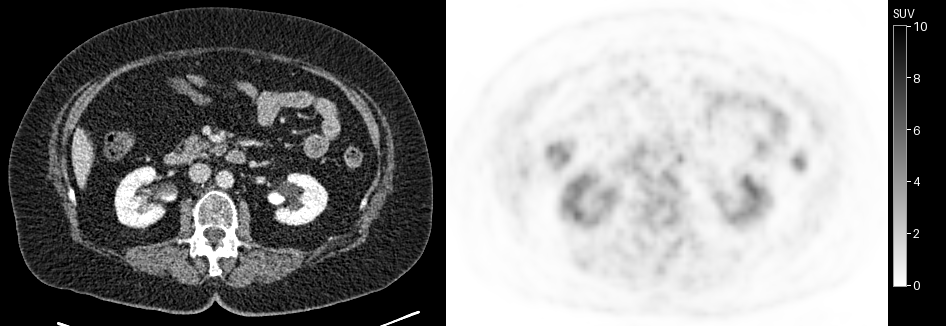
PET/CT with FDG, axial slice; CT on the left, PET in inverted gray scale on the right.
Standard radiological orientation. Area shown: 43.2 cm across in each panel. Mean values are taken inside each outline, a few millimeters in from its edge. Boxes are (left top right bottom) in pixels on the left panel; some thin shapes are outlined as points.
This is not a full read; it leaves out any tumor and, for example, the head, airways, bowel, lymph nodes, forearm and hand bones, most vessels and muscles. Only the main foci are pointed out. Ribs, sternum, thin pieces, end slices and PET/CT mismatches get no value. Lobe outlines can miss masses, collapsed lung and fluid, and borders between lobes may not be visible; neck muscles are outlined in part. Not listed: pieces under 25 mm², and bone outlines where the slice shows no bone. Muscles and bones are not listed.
Abdomen.
On this slice:
- Left kidney: (276 173 327 224); SUVmean 3.5
- Right kidney: (114 167 164 227); SUVmean 3.6
- Liver: (71 128 93 187)
- Pancreas: (184 134 209 156) and (210 147 221 152); SUVmean 2.3
- Aorta: (216 170 233 187); SUVmean 3.2
- Inferior vena cava: (188 164 210 183); SUVmean 2.4
On PET there is increased uptake at (300 179 311 197), in or next to the left kidney (peak SUV 5.6 in this picture). Increased uptake in or close to the right kidney lies at (129 211 134 218); peak SUV 5.5 in this picture.